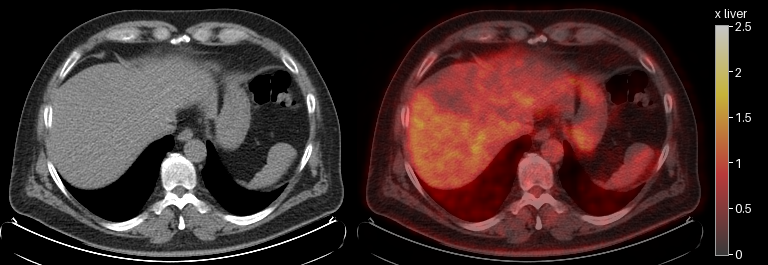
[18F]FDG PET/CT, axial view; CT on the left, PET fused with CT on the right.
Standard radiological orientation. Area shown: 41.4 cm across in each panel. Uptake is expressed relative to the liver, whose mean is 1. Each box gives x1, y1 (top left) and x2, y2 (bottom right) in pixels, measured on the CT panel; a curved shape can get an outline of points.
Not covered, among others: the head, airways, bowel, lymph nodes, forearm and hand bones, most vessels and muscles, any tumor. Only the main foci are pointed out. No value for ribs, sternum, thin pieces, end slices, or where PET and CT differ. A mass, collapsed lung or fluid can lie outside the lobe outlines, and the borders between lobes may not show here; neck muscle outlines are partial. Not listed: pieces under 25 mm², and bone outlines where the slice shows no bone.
Lower chest and upper abdomen.
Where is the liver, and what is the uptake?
At x1=49 y1=61 x2=213 y2=189; mean uptake on this slice 0.9 times the whole liver's mean.
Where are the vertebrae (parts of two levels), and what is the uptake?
At x1=162 y1=154 x2=195 y2=190 and x1=153 y1=194 x2=207 y2=213 and x1=180 y1=218 x2=184 y2=228; about 0.6 x liver.
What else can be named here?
IVC: x1=150 y1=122 x2=175 y2=139; about 0.9 x liver
Right paraspinal muscles: x1=140 y1=209 x2=176 y2=237; about 0.4 x liver
Stomach with its contents: x1=214 y1=81 x2=251 y2=150; about 0.7 x liver
Spleen: x1=240 y1=142 x2=297 y2=189; about 0.7 x liver
Lower lobe of the left lung: outline 207,142 212,146 222,171 236,186 259,193 284,187 283,190 256,212 230,212 205,185 202,172 207,164; about 0.3 x liver
Left ribs: x1=284 y1=58 x2=297 y2=72 and x1=307 y1=94 x2=314 y2=112 and x1=300 y1=145 x2=311 y2=169 and outline 269,208 272,209 271,211 262,218 246,224 234,223 224,218 224,216 239,218 252,216
Lower lobe of the right lung: outline 166,136 172,137 171,148 162,155 151,192 137,213 131,217 122,221 100,217 80,203 67,189 65,183 79,191 97,191 111,186 129,171 152,143; about 0.5 x liver
Left paraspinal muscles: x1=185 y1=207 x2=222 y2=234; about 0.4 x liver
Right ribs: x1=59 y1=55 x2=77 y2=80 and x1=45 y1=107 x2=51 y2=125 and x1=48 y1=164 x2=66 y2=195 and outline 146,210 148,210 148,216 131,227 121,230 108,227 110,224 119,224 132,220 142,215
Aorta: x1=184 y1=138 x2=206 y2=162; about 0.8 x liver